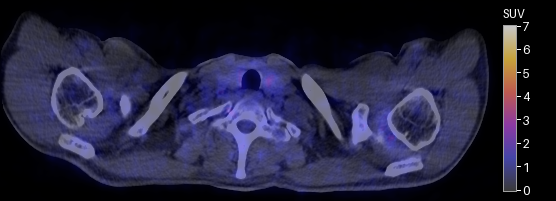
PET/CT with FDG, transverse slice; fused image.
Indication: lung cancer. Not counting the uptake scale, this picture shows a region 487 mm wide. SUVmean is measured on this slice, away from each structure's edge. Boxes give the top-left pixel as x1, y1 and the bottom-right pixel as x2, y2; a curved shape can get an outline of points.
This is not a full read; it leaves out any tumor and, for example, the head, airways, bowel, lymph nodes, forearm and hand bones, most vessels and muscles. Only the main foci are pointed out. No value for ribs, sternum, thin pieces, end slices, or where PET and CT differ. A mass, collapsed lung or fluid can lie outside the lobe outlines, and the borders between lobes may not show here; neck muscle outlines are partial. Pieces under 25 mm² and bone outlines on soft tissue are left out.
Lower neck and top of the chest.
On this slice:
- Left thyroid lobe: x1=259 y1=71 x2=276 y2=87
- Right thyroid lobe: x1=227 y1=70 x2=244 y2=86 and x1=247 y1=65 x2=257 y2=69
- Left deep back muscles: x1=249 y1=139 x2=280 y2=172; SUVmean 0.7
- Right deep back muscles: x1=206 y1=134 x2=234 y2=167; SUVmean 0.5
- Left clavicle: outline 305,75 322,91 342,140 336,137 306,93 303,87; SUVmean 0.3
- Right clavicle: outline 179,73 184,74 182,82 153,122 137,136 126,135 123,130 146,111 160,89; SUVmean 0.4
- Left humerus: x1=387 y1=87 x2=439 y2=151; SUVmean 0.5
- Right humerus: x1=52 y1=66 x2=102 y2=130; SUVmean 0.6
- Left scapula: x1=351 y1=104 x2=385 y2=146 and x1=386 y1=154 x2=421 y2=175; SUVmean 1.1
- Right scapula: x1=59 y1=130 x2=93 y2=157 and x1=121 y1=96 x2=130 y2=118; SUVmean 0.8
- Vertebra: outline 241,100 251,107 262,108 265,121 285,128 290,138 277,141 270,136 255,136 245,153 245,175 238,178 240,150 237,139 230,130 211,127 211,122 227,117; SUVmean 1.2
- Right rib: x1=189 y1=108 x2=221 y2=123
- Left rib: x1=267 y1=110 x2=279 y2=120 and x1=287 y1=124 x2=299 y2=135